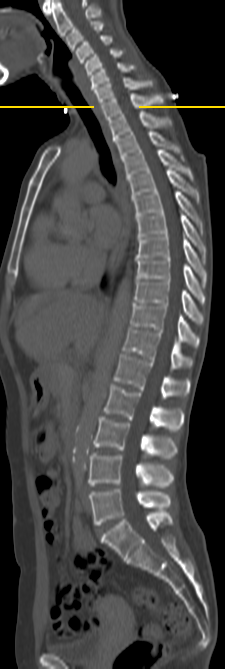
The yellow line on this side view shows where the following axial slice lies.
Level: T1.
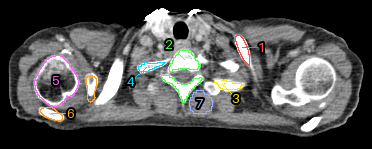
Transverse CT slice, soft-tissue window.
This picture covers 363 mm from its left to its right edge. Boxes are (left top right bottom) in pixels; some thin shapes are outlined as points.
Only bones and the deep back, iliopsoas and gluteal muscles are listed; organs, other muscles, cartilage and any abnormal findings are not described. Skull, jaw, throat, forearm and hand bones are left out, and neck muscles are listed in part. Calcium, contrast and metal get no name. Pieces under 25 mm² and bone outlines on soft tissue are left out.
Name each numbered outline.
1: left clavicle
2: T1
3: left rib 2
4: right rib 1
5: right humerus
6: right scapula
7: left paraspinal muscles
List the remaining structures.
Part of T2: (204 81 218 94)
Left rib 1: (221 61 237 71)
Right clavicle: outline 117,62 120,63 120,78 114,93 104,102 92,106 91,102 101,93
Left humerus: (295 58 335 104)
Left scapula: (272 85 311 105) and (302 117 320 131)
Right paraspinal muscles: (153 87 177 111)